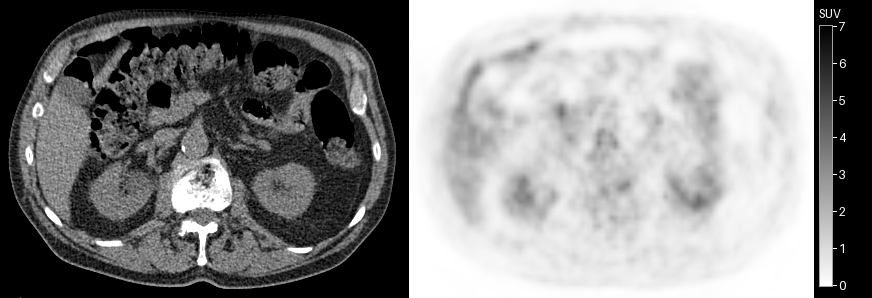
18F-FDG PET/CT, axial slice; CT on the left, PET in inverted gray scale on the right.
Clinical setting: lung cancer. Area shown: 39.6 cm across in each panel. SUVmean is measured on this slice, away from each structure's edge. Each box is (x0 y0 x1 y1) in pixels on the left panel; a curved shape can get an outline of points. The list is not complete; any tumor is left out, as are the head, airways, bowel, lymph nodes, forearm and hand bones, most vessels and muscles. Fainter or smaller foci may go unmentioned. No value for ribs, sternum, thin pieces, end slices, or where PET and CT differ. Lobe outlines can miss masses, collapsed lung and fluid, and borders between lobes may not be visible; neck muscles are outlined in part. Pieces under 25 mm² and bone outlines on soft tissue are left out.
The slice passes through the abdomen.
Outlined structures:
Left adrenal: (230 142 252 150)
Gallbladder: (57 77 89 106); mean SUV 1.3
Left kidney: (253 164 315 216); mean SUV 2.5
Right kidney: (90 162 153 218); mean SUV 2.2
Liver: (36 88 90 220) and outline 125,45 127,47 119,54 105,83 102,86 94,86 94,79 102,68 116,51; mean SUV 2.1
Pancreas: (163 91 193 123); mean SUV 1.6
Aorta: (182 130 207 156); mean SUV 2.3
IVC: (154 128 176 144); mean SUV 2.0
Left paraspinal muscles: (210 230 284 272); mean SUV 0.7
Right paraspinal muscles: (114 236 195 270); mean SUV 0.6
Left psoas muscle: (234 182 246 213)
Right psoas muscle: (156 182 169 215); mean SUV 1.0
Vertebrae (parts of two levels): (177 173 228 212) and (179 221 189 235) and outline 191,224 200,227 213,224 216,227 216,230 206,234 204,241 206,261 204,264 197,263 200,239 196,230 188,232
Right ribs: (33 102 42 115) and (26 147 32 163) and (45 207 61 224) and (96 241 121 246)
Left ribs: (374 142 379 158) and (350 207 364 226) and (290 248 312 252)